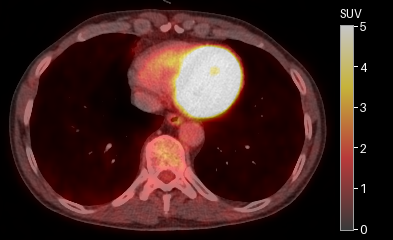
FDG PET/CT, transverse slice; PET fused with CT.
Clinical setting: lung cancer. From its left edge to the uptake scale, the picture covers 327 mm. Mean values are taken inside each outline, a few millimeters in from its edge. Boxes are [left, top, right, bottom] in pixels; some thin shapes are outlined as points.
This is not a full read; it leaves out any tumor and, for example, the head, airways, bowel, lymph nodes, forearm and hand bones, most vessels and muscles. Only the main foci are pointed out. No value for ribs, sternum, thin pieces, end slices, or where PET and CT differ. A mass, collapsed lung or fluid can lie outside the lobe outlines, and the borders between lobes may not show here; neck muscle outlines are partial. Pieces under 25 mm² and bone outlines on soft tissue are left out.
Thoracic level.
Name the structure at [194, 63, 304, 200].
Left lower lobe, SUVmean about 0.5.
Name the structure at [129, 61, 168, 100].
Right atrium, SUVmean about 1.5.
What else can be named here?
Left ventricle: [188, 52, 237, 105]; over SUV 5, where the scale ends
Right ribs: [37, 57, 50, 74] and [25, 100, 31, 122] and [26, 146, 36, 171] and outline 143,169 147,174 146,179 138,185 132,195 124,202 119,205 112,205 112,201 124,194 137,180 and [58, 198, 93, 213]
Right deep back muscles: [117, 194, 162, 219]; SUVmean about 0.8
Vertebrae (parts of two levels): [140, 136, 195, 199] and [163, 194, 169, 210]; SUVmean about 2.1
Left upper lobe: [229, 40, 278, 80]
Inferior vena cava: [134, 92, 161, 111]
Left ribs: [291, 69, 305, 93] and [305, 114, 311, 137] and [294, 154, 304, 179] and outline 188,168 217,200 209,199 197,190 185,175 and [235, 198, 270, 211]
Myocardium: outline 212,46 231,47 241,57 245,85 239,99 227,111 200,116 178,103 175,89 189,64; over SUV 5, where the scale ends
Right middle lobe: [40, 34, 134, 80]; SUVmean about 0.4
Right ventricle: [142, 40, 213, 90]; SUVmean about 2.7
Aorta: [178, 121, 204, 145]; SUVmean about 1.7
Left deep back muscles: [171, 194, 225, 217]; SUVmean about 0.8
Right lower lobe: [31, 72, 162, 203]; SUVmean about 0.4